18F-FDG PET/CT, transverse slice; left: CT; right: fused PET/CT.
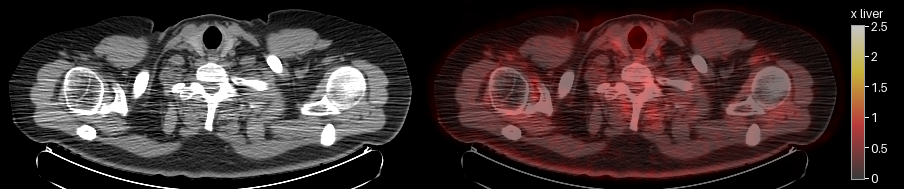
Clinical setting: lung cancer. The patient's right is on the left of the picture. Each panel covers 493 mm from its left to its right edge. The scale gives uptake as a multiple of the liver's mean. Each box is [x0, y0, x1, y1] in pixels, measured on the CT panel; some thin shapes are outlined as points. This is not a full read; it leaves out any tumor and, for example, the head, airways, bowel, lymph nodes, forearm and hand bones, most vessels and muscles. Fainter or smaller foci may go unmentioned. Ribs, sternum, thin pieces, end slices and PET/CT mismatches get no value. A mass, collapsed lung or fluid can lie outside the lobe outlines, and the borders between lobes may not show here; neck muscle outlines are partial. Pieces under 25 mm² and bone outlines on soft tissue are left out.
The slice passes through the thoracic inlet.
Structures:
Left thyroid lobe: [221, 36, 234, 55]
Right thyroid lobe: [189, 33, 203, 55]
Left deep back muscles: [217, 101, 241, 134]; mean uptake 0.6 times the liver's
Right deep back muscles: [181, 97, 205, 129]; mean uptake 0.5 times the liver's
Left clavicle: [268, 56, 282, 73]
Right clavicle: [134, 73, 147, 96]
Left humerus: [325, 67, 365, 110]; mean uptake 0.1 times the liver's
Right humerus: [63, 68, 103, 115]; mean uptake 0.2 times the liver's
Left scapula: [301, 95, 340, 116] and [321, 124, 335, 144]; mean uptake 0.3 times the liver's
Right scapula: [96, 88, 127, 115] and [77, 125, 95, 139]; mean uptake 0.3 times the liver's
Vertebrae (parts of two levels): [196, 63, 224, 76] and outline 222,75 225,75 235,89 236,95 217,103 212,115 211,129 207,129 207,100 200,93 182,98 180,92 191,83 197,83 208,95 213,96 220,89 219,82 201,80 198,77 219,78; mean uptake 0.6 times the liver's
Right rib: [170, 83, 185, 91]
Left rib: [230, 77, 266, 90]